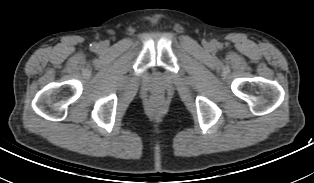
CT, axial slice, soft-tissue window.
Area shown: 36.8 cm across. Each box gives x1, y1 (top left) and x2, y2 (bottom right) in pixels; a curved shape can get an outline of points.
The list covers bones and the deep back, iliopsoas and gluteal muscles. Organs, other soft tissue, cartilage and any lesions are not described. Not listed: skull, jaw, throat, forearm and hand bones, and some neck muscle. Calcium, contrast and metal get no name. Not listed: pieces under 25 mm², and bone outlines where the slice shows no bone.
Pelvic level.
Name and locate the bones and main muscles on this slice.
The left ischium is at x1=196 y1=96 x2=220 y2=132. The left hip bone is at x1=157 y1=36 x2=178 y2=72. Right ischium: x1=92 y1=94 x2=116 y2=131. Right pubic bone at x1=133 y1=39 x2=154 y2=74. Left femur at x1=231 y1=77 x2=284 y2=114. Right femur at x1=32 y1=78 x2=82 y2=120. Left gluteus maximus at x1=175 y1=114 x2=284 y2=156. Right gluteus maximus: x1=28 y1=118 x2=140 y2=158. Left iliopsoas: x1=226 y1=52 x2=248 y2=71. The right iliopsoas is at x1=65 y1=53 x2=85 y2=71.